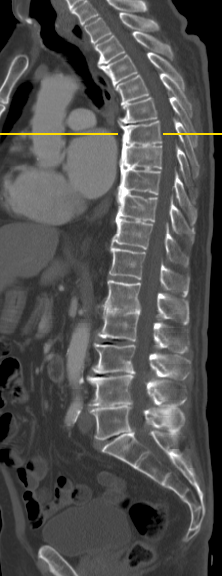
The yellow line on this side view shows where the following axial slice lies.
Level: T7.
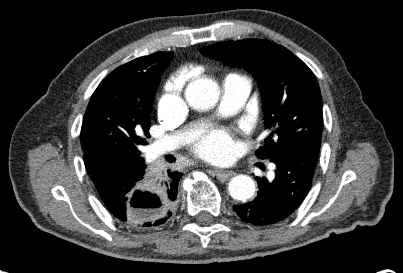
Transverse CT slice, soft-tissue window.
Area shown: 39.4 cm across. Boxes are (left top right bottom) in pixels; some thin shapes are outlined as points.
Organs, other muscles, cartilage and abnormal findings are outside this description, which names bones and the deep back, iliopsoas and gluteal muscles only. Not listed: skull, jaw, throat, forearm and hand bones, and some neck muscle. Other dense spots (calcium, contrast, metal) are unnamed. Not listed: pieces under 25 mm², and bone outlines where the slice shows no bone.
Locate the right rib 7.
At (89 197 114 229).
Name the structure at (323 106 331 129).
Left rib 5.
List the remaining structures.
T7: (184 172 220 216) and (182 224 229 237)
Right rib 5: (72 115 81 136)
Left rib 6: (321 144 329 172)
Left rib 4: (298 53 322 77)
Right scapula: outline 56,186 63,188 74,213 83,222 94,229 103,230 111,238 108,239 81,223 74,216 68,203 53,195 52,189
Left scapula: outline 346,171 352,171 355,177 341,187 328,207 302,224 307,215 319,211 329,202 338,190
Right paraspinal muscles: (161 232 198 248)
Right rib 6: (75 157 84 180)
Part of T6: (201 238 209 246)
Right rib 3: (130 50 140 57)
Sternum: (185 25 217 43)
Left rib 7: (292 184 318 225)
Left paraspinal muscles: (212 234 248 248)
Right rib 4: (84 70 106 97)